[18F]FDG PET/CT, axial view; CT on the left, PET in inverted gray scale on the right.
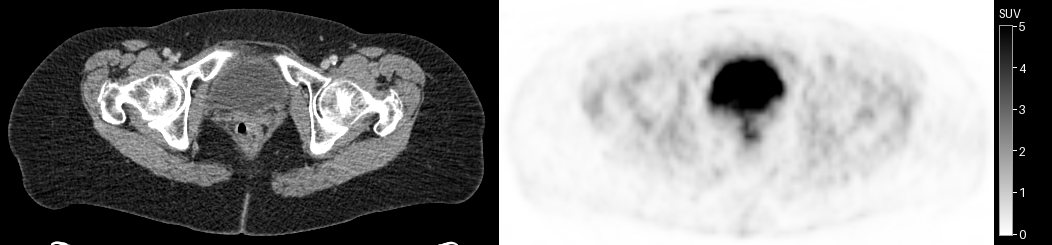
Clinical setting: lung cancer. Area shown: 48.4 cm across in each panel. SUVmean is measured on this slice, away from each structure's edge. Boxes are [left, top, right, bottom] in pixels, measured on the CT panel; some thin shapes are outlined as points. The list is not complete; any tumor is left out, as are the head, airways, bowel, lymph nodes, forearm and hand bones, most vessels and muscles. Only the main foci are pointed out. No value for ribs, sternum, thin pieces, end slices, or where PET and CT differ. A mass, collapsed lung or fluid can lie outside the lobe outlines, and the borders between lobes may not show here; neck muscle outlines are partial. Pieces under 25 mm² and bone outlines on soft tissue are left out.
The slice passes through the pelvis.
The bladder is at [210, 57, 287, 107], peak above the display maximum of SUV 5. Left femoral artery at [329, 54, 337, 64]. Right femoral artery: [163, 48, 170, 56]. Left femoral vein at [320, 59, 330, 67]. Right femoral vein at [171, 54, 177, 59]. Left gluteus maximus [275, 133, 404, 195]: mean SUV 0.6. Right gluteus maximus, outline 100,124 150,140 171,156 194,164 220,167 225,176 214,183 198,184 161,175 112,146 100,132, mean SUV 0.6. Left iliopsoas muscle [338, 54, 370, 83]: mean SUV 0.7. Right iliopsoas muscle, [137, 50, 160, 67], mean SUV 0.8. The left acetabulum, superior pubic ramus and ischium are at outline 274,54 290,57 330,79 314,100 316,112 344,125 347,130 325,152 311,150 308,91 284,78 272,58, mean SUV 1.1. Right acetabulum, superior pubic ramus and ischium outline 220,48 237,53 213,78 198,78 191,85 187,113 188,144 183,149 171,146 159,130 149,126 151,119 166,116 183,103 183,87 175,81 171,71 190,67: mean SUV 1.3. Left femur [319, 81, 402, 135]: mean SUV 0.8. Right femur [97, 73, 181, 123]: mean SUV 0.8.